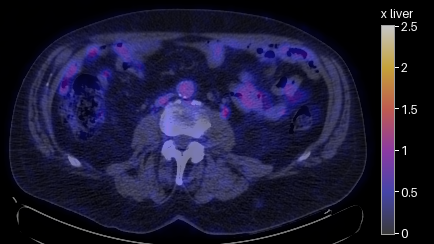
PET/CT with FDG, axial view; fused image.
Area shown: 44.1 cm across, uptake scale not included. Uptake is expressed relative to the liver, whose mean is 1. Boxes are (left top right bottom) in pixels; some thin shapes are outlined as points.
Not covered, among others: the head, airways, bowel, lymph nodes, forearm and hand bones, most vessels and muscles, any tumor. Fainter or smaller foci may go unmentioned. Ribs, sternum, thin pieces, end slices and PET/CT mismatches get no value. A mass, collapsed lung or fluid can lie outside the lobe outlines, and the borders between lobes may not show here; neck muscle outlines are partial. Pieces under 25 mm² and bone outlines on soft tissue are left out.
Abdomen.
[{"structure": "aorta", "location": "(176 81 193 98)", "uptake": "about 0.8 x liver"}, {"structure": "IVC", "location": "(155 95 168 105)"}, {"structure": "left paraspinal muscles", "location": "(187 158 243 201)", "uptake": "about 0.2 x liver"}, {"structure": "right paraspinal muscles", "location": "(117 158 173 201)", "uptake": "about 0.2 x liver"}, {"structure": "left psoas muscle", "location": "(210 112 232 149)", "uptake": "about 0.2 x liver"}, {"structure": "right psoas muscle", "location": "(133 115 158 147)", "uptake": "about 0.2 x liver"}, {"structure": "vertebrae (parts of two levels)", "location": "(160 106 205 136) and (161 141 171 156) and (191 142 203 160) and outline 172,146 181,156 191,147 196,150 197,160 192,161 191,157 186,160 179,184 176,182 177,160 174,156 167,157 168,149"}, {"structure": "right rib", "location": "(68 157 79 165)"}, {"structure": "left rib", "location": "(299 151 309 160)"}]